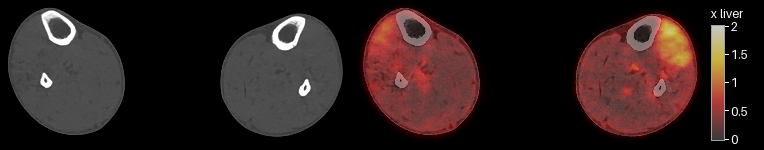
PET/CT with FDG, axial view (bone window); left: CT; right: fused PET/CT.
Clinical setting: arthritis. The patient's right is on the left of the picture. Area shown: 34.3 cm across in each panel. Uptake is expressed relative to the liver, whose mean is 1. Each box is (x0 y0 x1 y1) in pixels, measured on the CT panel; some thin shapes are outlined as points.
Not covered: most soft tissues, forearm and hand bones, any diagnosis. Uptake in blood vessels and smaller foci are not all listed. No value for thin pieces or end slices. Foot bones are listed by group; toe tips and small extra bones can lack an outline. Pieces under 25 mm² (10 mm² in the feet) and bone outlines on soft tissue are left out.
The slice passes through the lower legs.
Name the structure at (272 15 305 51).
Left tibia, about 0.1 x liver.
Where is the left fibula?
At (298 78 311 97).
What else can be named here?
Right tibia: (42 10 76 46); about 0.1 x liver
Right fibula: (40 72 51 88)
A focus of increased uptake lies in the left lower leg, next to the left tibia, at (302 19 336 67); up to 1.8 x liver. A blood vessel, other physiologic uptake, inflammation or a lesion can look like this.